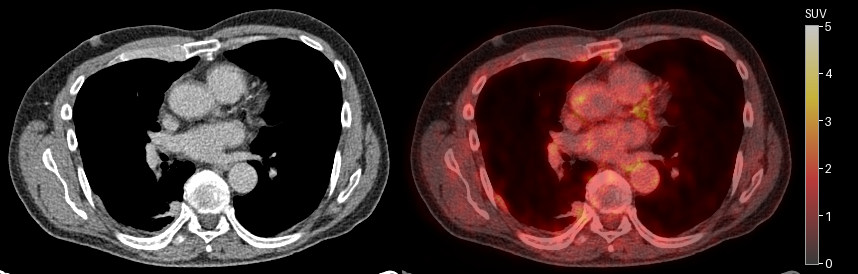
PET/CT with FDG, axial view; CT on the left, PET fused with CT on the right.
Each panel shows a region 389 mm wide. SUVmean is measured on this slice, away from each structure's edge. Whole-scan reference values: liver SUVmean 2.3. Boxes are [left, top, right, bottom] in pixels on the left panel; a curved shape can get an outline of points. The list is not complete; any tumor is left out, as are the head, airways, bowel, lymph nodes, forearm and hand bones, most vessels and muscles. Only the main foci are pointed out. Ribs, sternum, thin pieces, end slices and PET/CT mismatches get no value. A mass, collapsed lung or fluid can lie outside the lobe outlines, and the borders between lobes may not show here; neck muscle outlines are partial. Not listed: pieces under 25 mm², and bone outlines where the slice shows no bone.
Chest.
Lower lobe of the left lung [234, 146, 333, 236]: mean SUV 0.5, well below the liver. Lower lobe of the right lung [120, 162, 194, 233]: mean SUV 0.9, well below the liver. Middle lobe of the right lung at [132, 108, 157, 159]. Upper lobe of the left lung [226, 40, 340, 156]: mean SUV 0.3, well below the liver. The upper lobe of the right lung is at [74, 57, 197, 221], mean SUV 0.4, well below the liver. The heart muscle is at [251, 91, 271, 119]. The left atrium is at [181, 122, 242, 159], mean SUV 1.6, below the liver. Aorta [168, 83, 213, 118] and [228, 163, 257, 193]: mean SUV 1.7, below the liver. Right ventricular outflow tract where it becomes the main pulmonary artery [204, 63, 247, 101]: mean SUV 1.2, below the liver. Pulmonary artery at [149, 149, 157, 159]. Left paraspinal muscles, [214, 236, 250, 255], mean SUV 1.1. Right paraspinal muscles [169, 236, 202, 255]: mean SUV 1.0. Left scapula: [338, 169, 360, 202]. Right scapula at outline 46,150 49,150 57,171 65,182 69,199 84,212 85,219 67,202 61,180 44,164 42,157. The sternum is at [183, 40, 218, 57]. Vertebrae (parts of two levels) at [188, 171, 228, 213] and [189, 216, 199, 227] and [217, 219, 228, 229] and [189, 228, 228, 241] and [174, 236, 182, 242]. The right ribs are at [71, 77, 83, 93] and [61, 105, 71, 119] and [67, 129, 76, 150] and [78, 168, 93, 205] and outline 182,206 188,219 162,247 134,247 118,236 123,234 137,239 158,236 178,219. Left ribs: [301, 37, 320, 48] and [335, 62, 345, 78] and [341, 103, 350, 127] and [329, 153, 339, 195] and outline 230,209 238,224 253,236 277,239 299,235 285,244 254,245 240,236 230,223 227,216.